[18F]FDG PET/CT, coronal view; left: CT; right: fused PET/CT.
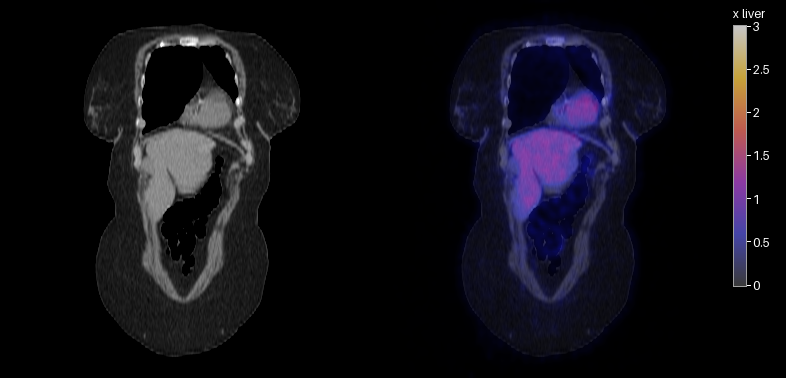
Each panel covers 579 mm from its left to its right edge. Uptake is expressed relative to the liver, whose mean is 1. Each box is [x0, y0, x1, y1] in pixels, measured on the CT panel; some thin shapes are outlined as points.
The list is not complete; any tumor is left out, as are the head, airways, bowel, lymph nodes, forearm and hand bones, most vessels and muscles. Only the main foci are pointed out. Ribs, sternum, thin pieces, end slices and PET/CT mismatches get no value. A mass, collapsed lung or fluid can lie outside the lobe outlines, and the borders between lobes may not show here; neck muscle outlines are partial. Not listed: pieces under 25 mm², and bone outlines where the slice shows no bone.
The plane lies in the front part of the trunk.
Liver, [144, 128, 214, 221], mean uptake on this slice 0.9 times the whole liver's mean. Middle lobe of the right lung [142, 87, 197, 130]: about 0.1 x liver. Upper lobe of the left lung [201, 47, 237, 99]: about 0.2 x liver. Upper lobe of the right lung [142, 47, 201, 96]: about 0.2 x liver. The right ventricle is at [193, 94, 230, 127], about 0.9 x liver. The sternum is at [180, 37, 197, 46]. Right ribs: [141, 75, 144, 86] and [138, 97, 142, 105].